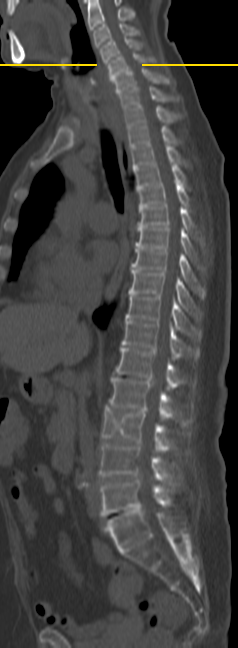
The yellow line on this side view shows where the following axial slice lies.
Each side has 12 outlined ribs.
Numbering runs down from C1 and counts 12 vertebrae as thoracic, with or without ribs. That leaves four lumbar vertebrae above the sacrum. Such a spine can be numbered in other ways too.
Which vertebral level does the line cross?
The line crosses the C5 vertebral body.
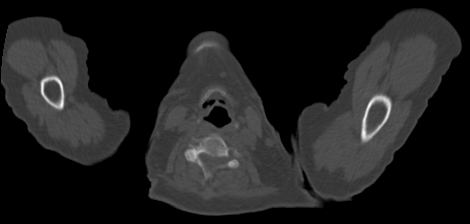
CT, axial slice, bone window.
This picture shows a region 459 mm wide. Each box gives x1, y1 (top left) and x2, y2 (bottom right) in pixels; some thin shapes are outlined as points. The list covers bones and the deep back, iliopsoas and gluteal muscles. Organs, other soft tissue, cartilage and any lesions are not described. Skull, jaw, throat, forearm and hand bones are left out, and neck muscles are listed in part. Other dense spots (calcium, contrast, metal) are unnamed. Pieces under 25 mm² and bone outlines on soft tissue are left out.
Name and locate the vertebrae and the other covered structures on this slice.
Anatomy:
C5 vertebra: outline 214,135 219,136 230,149 228,155 212,155 203,151 197,155 211,173 203,183 203,169 186,159 184,152 191,148 189,144 194,147 200,145 192,138 199,140 and x1=234 y1=149 x2=240 y2=157
Part of C6: x1=228 y1=160 x2=237 y2=166
Left humerus: x1=360 y1=92 x2=391 y2=144
Right humerus: x1=40 y1=74 x2=64 y2=110
Left deep back muscles (part): x1=215 y1=172 x2=236 y2=191
Right deep back muscles (part): x1=183 y1=170 x2=194 y2=182